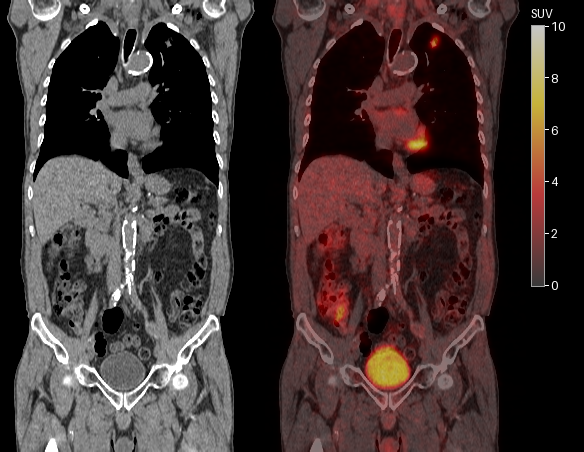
PET/CT with FDG, coronal slice; CT on the left, PET fused with CT on the right.
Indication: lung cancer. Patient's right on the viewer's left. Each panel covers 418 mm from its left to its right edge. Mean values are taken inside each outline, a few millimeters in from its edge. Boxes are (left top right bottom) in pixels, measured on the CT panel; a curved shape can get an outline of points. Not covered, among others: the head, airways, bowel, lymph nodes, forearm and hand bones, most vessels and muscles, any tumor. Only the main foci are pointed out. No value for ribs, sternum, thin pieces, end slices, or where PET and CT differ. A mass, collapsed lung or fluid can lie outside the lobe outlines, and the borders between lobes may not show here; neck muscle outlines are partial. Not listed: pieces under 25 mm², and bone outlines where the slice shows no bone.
The plane lies in the middle of the trunk.
On this slice:
Bladder: (100 353 144 387); SUV up to 7.9 here
Liver: (32 158 108 243) and (113 176 120 192); mean SUV 1.9
Lower lobe of the left lung: (142 128 217 185); mean SUV 0.3
Lower lobe of the right lung: (33 128 127 177); mean SUV 0.3
Middle lobe of the right lung: (45 105 106 132); mean SUV 0.5
Upper lobe of the left lung: (145 24 211 140); mean SUV 0.5
Upper lobe of the right lung: (46 23 118 113); mean SUV 0.4
Pancreas: (96 208 110 230) and (151 197 167 205); mean SUV 1.6
Stomach with its contents: (143 174 169 194); mean SUV 2.4
Heart muscle: (145 131 159 149); SUV up to 7.8 here
Left atrium: (110 109 150 140); mean SUV 1.7
Right atrium: (111 131 122 143)
Aorta: (123 210 136 277) and (128 53 148 72); mean SUV 1.4
Left iliac artery: outline 131,279 134,283 134,290 136,291 141,308 147,313 146,318 142,309 135,307 128,292 128,281 and (146 321 152 335); mean SUV 1.6
Right iliac artery: outline 121,283 124,284 122,290 120,291 120,295 118,299 115,300 113,307 109,308 110,296 115,292 116,289 121,286 and (88 336 92 346)
Left external iliac vein: (153 345 157 357)
Right external iliac vein: (88 345 94 359)
Right common iliac vein: (109 287 113 292)
IVC: (109 223 120 277) and (102 171 115 205) and (110 137 125 151); mean SUV 1.4
Portal or splenic vein: (84 197 97 202)
Pulmonary artery: (107 83 148 104); mean SUV 1.5
Left gluteus medius: (210 351 219 365)
Right gluteus medius: (24 360 30 370)
Left gluteus minimus: (196 334 214 372); mean SUV 0.8
Right gluteus minimus: (35 338 47 363)
Left iliopsoas muscle: outline 156,309 162,315 162,320 167,328 167,335 170,338 178,336 194,324 203,321 197,333 181,345 171,361 163,361 158,355 156,338 153,333 and (178 388 195 412); mean SUV 0.9
Right iliopsoas muscle: outline 91,306 94,310 83,338 85,359 81,363 72,363 67,349 52,335 48,326 49,324 54,324 68,336 81,338 and (55 390 71 413); mean SUV 0.7
Left iliac bone, acetabulum and pubis: outline 209,315 214,315 218,324 217,329 192,349 186,363 182,363 171,371 169,380 164,385 161,387 149,385 130,410 126,410 124,406 125,392 130,392 142,383 154,364 169,364 170,366 173,364 174,366 182,347 188,339 198,333; mean SUV 0.9
Right acetabulum and pubis: outline 79,364 86,364 90,368 94,368 104,383 108,384 116,392 120,392 122,404 118,410 105,397 97,385 84,385 79,382 74,370; mean SUV 1.1
Right iliac bone: outline 34,313 40,313 40,318 49,333 65,349 67,363 59,361 53,347 43,342 39,334 32,329 31,319; mean SUV 0.8
Left clavicle: (172 4 180 12)
Right clavicle: (80 4 88 12)
Left femur: (171 371 187 389)
Right femur: (45 437 57 451) and (63 375 72 385); mean SUV 0.4
Left humerus: (203 0 225 18); mean SUV 0.4
Right humerus: (29 0 59 20); mean SUV 0.4
Right ribs: (86 19 96 29) and (60 39 70 48) and (48 58 54 68) and (43 77 49 85) and (41 96 45 106) and (39 114 44 125) and (38 133 42 147) and (29 161 35 172) and (27 186 31 198) and (29 225 31 230)
Left ribs: (166 24 178 31) and (190 39 198 48) and (202 56 208 67) and (208 75 214 85) and (210 92 216 104) and (212 111 217 123) and (213 131 218 143) and (216 154 222 168) and (218 182 221 196) and (218 225 220 232)
There is a focus of increased uptake in the left lung field, in or next to the upper lobe of the left lung (SUV up to 5.4 here), at (165 36 173 48). There is a focus of increased uptake in the lower neck, near the midline (SUV up to 3.2 here), at (123 6 130 14). Focal uptake in the lower neck or upper chest, near the midline, at (132 8 137 18): SUV up to 3.2 here.
There is also increased uptake at (70 304 79 322) (SUV up to 5.9 here), outside the named organs.